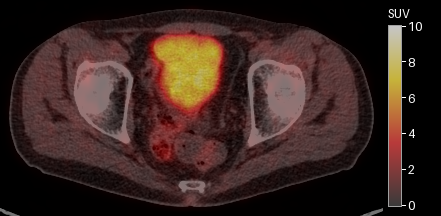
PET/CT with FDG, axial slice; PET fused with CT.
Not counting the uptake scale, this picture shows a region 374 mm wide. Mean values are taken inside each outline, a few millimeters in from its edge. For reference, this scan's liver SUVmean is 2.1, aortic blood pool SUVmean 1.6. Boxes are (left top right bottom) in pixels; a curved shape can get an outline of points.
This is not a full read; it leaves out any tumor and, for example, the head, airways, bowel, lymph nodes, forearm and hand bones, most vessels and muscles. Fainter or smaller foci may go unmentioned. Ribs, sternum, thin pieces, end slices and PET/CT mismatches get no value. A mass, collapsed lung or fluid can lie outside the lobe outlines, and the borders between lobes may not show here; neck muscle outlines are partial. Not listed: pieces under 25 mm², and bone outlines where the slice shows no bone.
Pelvic level.
[{"structure": "urinary bladder", "location": "(155 35 222 106)", "uptake": "peak SUV 8.2 in this picture"}, {"structure": "left external iliac or femoral artery", "location": "(259 41 270 49)"}, {"structure": "right external iliac or femoral artery", "location": "(110 41 119 49)"}, {"structure": "left external iliac or femoral vein", "location": "(248 47 259 60)"}, {"structure": "right external iliac or femoral vein", "location": "(119 48 129 61)"}, {"structure": "left gluteus maximus", "location": "outline 350,122 352,132 338,151 285,164 230,188 222,186 228,173 250,159 293,139 333,132", "uptake": "SUVmean about 0.7"}, {"structure": "right gluteus maximus", "location": "outline 31,124 48,132 86,136 163,179 166,188 151,188 86,161 45,154 31,141", "uptake": "SUVmean about 0.8"}, {"structure": "left gluteus medius", "location": "(313 73 350 132)", "uptake": "SUVmean about 0.9"}, {"structure": "right gluteus medius", "location": "(22 65 59 131)", "uptake": "SUVmean about 0.9"}, {"structure": "left gluteus minimus", "location": "(301 62 332 124)", "uptake": "SUVmean about 0.9"}, {"structure": "right gluteus minimus", "location": "(48 62 82 121)", "uptake": "SUVmean about 1.0"}, {"structure": "left iliopsoas", "location": "(264 35 310 60)", "uptake": "SUVmean about 1.1"}, {"structure": "right iliopsoas", "location": "(67 32 119 60)", "uptake": "SUVmean about 0.9"}, {"structure": "left ilium and acetabulum", "location": "(248 59 304 146)", "uptake": "SUVmean about 0.7"}, {"structure": "right ilium and acetabulum", "location": "(74 61 132 143)", "uptake": "SUVmean about 0.7"}, {"structure": "coccyx or lowest sacrum", "location": "(179 181 204 191)"}, {"structure": "left femur", "location": "(279 88 291 101)"}]